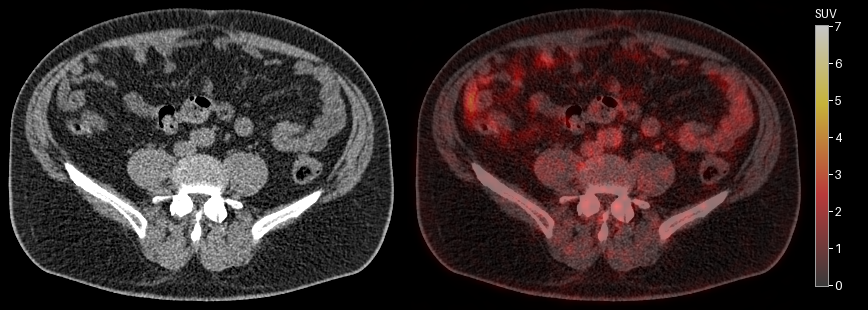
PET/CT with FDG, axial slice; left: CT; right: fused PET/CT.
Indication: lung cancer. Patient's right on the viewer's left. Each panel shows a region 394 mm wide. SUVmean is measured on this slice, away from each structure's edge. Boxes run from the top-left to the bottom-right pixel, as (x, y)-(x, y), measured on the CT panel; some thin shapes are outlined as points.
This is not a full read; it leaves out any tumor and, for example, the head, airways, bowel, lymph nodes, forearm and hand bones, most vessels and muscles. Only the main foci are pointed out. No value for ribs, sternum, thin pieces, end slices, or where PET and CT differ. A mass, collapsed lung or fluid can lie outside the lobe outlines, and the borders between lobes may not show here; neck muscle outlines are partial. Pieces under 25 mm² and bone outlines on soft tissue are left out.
Level of the iliac crests.
Left common iliac artery: (202, 134)-(213, 145). The right common iliac artery is at (189, 131)-(201, 144). Right common iliac vein: (177, 145)-(185, 153). The inferior vena cava is at (177, 143)-(188, 148). The left deep back muscles are at (203, 222)-(250, 268), SUVmean 0.7. Right deep back muscles, (148, 212)-(190, 265), SUVmean 0.8. Right gluteus medius outline (77, 192) (98, 198) (116, 209) (127, 220) (127, 227) (120, 227) (92, 211) (80, 200): SUVmean 0.4. Left psoas (226, 152)-(265, 194): SUVmean 0.9. The right psoas is at (128, 149)-(172, 191), SUVmean 1.0. Left ilium, outline (319, 189) (322, 191) (315, 202) (296, 216) (277, 222) (256, 241) (253, 239) (251, 229) (260, 218) (281, 211), SUVmean 1.0. Right ilium outline (66, 161) (100, 188) (138, 211) (147, 222) (145, 236) (140, 237) (128, 218) (113, 205) (77, 185) (69, 177): SUVmean 1.1. Vertebrae (parts of two levels) at outline (183, 185) (216, 186) (220, 197) (238, 201) (241, 207) (225, 204) (225, 216) (219, 221) (219, 211) (212, 205) (205, 207) (211, 197) (208, 193) (189, 191) (187, 196) (192, 205) (185, 202) (173, 213) (170, 197) (154, 202) (154, 197) (178, 194) and (177, 205)-(190, 214) and (205, 206)-(216, 221) and (191, 225)-(199, 239).